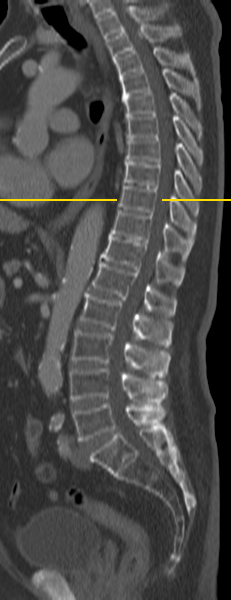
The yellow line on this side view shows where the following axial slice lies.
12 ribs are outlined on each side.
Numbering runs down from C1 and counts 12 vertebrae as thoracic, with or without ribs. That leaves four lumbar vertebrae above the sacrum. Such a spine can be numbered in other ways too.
Level: T9.
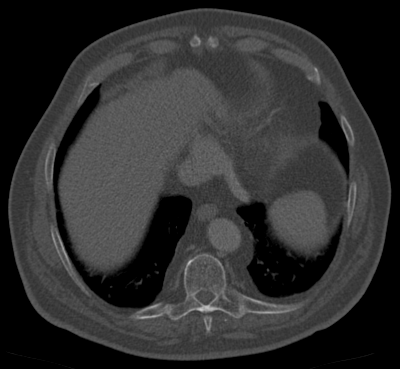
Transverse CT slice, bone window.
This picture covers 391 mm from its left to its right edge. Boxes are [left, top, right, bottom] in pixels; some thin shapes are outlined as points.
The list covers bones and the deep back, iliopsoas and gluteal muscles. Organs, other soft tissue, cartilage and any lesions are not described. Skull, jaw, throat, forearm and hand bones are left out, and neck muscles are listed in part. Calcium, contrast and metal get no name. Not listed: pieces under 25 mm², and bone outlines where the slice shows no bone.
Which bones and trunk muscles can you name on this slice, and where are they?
Part of T8: [203, 316, 211, 330]. T9 vertebra: [169, 254, 242, 319]. Left 6th rib at [307, 62, 320, 83]. Left 7th rib: [341, 117, 353, 145]. Left 8th rib at [348, 184, 355, 225]. The left 9th rib is at outline 228,289 263,303 296,307 278,313 246,311 228,293. Right 6th rib at [77, 81, 96, 105]. Right 7th rib at [45, 146, 55, 188]. The right 8th rib is at outline 51,228 55,229 58,234 70,267 87,294 77,285 63,265 54,245. Right 9th rib: [133, 303, 170, 318]. The left deep back muscles are at [214, 314, 267, 333]. Right deep back muscles: [145, 315, 201, 336].